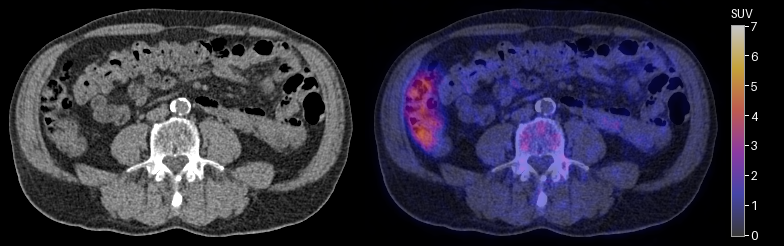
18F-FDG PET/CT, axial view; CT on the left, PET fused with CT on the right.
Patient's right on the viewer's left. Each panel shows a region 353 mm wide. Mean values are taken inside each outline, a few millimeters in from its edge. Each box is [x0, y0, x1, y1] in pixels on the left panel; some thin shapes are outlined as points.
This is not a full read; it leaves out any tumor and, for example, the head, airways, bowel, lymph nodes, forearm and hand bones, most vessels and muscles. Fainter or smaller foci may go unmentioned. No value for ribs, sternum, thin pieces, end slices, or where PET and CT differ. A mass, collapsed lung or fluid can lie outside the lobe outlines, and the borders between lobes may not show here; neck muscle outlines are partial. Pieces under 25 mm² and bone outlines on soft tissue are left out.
The slice passes through the abdomen.
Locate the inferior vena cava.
At [147, 106, 167, 120].
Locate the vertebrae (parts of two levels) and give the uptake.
At [126, 118, 222, 177] and [156, 171, 164, 180] and [188, 171, 194, 180] and [174, 175, 179, 180] and [172, 194, 181, 205]; SUVmean 1.8.
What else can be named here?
Left psoas: [201, 119, 238, 162]; SUVmean 0.9
Aorta: [170, 98, 189, 114]; SUVmean 0.9
Left deep back muscles: [184, 175, 244, 222]; SUVmean 0.7
Right deep back muscles: [104, 176, 170, 222]; SUVmean 0.7
Right psoas: [113, 124, 146, 163]; SUVmean 0.8
There is increased uptake outside the named organs at [52, 128, 59, 138] (peak SUV 4.5 in this picture).